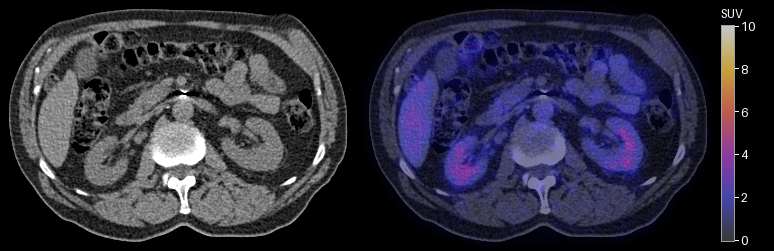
[18F]FDG PET/CT, transverse slice; CT on the left, PET fused with CT on the right.
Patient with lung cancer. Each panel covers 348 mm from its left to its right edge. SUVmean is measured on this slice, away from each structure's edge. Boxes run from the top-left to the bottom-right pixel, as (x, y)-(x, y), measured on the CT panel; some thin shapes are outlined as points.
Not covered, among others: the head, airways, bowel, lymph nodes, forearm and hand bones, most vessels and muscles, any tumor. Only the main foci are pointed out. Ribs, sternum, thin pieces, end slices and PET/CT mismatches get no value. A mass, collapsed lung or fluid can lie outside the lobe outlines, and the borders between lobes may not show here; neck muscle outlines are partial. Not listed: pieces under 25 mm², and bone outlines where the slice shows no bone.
Abdomen.
The gallbladder is at (74, 49)-(96, 77), SUVmean about 1.1. The left kidney is at (222, 117)-(282, 170), SUVmean about 2.6. The right kidney is at (85, 137)-(127, 185), SUVmean about 2.9. The liver is at (39, 71)-(78, 167), SUVmean about 2.3. Pancreas (131, 85)-(167, 113): SUVmean about 1.5. Aorta (172, 98)-(193, 120): SUVmean about 1.9. The inferior vena cava is at (139, 112)-(151, 122). Left deep back muscles (191, 180)-(267, 222): SUVmean about 0.7. Right deep back muscles, (99, 191)-(176, 222), SUVmean about 0.6. Left psoas: (208, 146)-(224, 168). Right psoas at (139, 149)-(151, 176). The vertebrae (parts of two levels) are at outline (199, 138) (204, 140) (204, 156) (195, 164) (179, 162) (163, 165) (154, 159) (157, 152) (169, 161) (187, 157) (196, 147) and (163, 174)-(167, 185) and (168, 177)-(195, 213), SUVmean about 1.1. The right rib is at (40, 158)-(53, 177). Left ribs at (314, 143)-(324, 164) and (283, 177)-(295, 184).